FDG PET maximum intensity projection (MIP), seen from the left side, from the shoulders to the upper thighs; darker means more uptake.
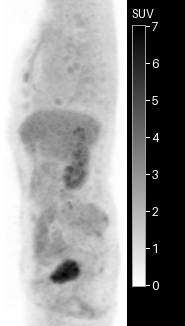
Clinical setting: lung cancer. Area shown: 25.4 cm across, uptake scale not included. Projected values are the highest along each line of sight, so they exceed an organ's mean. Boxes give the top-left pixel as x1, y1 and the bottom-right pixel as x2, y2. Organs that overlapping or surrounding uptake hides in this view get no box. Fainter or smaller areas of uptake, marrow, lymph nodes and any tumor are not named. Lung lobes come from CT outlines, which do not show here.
Liver, x1=16 y1=108 x2=100 y2=186, projected value about SUV 2.9. Urinary bladder x1=43 y1=259 x2=82 y2=285: peak above SUV 7, the top of the scale. The kidney region is at x1=49 y1=122 x2=91 y2=200, peak SUV 4.9 in this picture.